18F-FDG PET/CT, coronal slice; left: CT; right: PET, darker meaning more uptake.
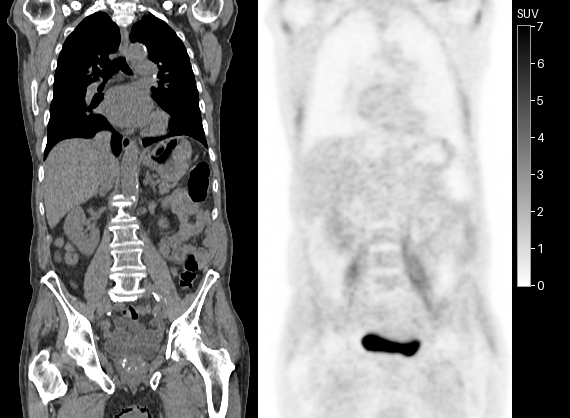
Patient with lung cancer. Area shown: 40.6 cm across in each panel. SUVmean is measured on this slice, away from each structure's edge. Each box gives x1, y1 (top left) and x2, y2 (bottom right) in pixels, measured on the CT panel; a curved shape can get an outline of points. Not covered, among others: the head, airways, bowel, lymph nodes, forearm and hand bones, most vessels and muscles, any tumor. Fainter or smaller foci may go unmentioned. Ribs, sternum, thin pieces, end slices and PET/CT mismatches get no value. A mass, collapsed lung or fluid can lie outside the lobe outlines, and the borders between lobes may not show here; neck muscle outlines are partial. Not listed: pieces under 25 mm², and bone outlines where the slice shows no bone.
The plane lies in the middle of the trunk.
On this slice:
Left adrenal gland: x1=143 y1=171 x2=154 y2=190
Right adrenal gland: x1=94 y1=187 x2=105 y2=196
Urinary bladder: x1=103 y1=332 x2=162 y2=357; peak above SUV 7, the top of the scale
Left kidney: x1=158 y1=217 x2=168 y2=228
Right kidney: x1=63 y1=206 x2=98 y2=254; SUVmean 1.9
Liver: x1=43 y1=139 x2=105 y2=226 and x1=113 y1=159 x2=117 y2=171; SUVmean 1.4
Left lower lobe: x1=161 y1=99 x2=206 y2=147 and x1=143 y1=139 x2=158 y2=145; SUVmean 0.4
Right lower lobe: x1=44 y1=92 x2=110 y2=158 and x1=111 y1=131 x2=121 y2=155; SUVmean 0.3
Right middle lobe: x1=66 y1=92 x2=83 y2=98 and x1=52 y1=101 x2=58 y2=102
Left upper lobe: x1=130 y1=15 x2=197 y2=106; SUVmean 0.3
Right upper lobe: x1=53 y1=13 x2=119 y2=100; SUVmean 0.3
Pancreas: x1=158 y1=180 x2=175 y2=192; SUVmean 1.2
Stomach: x1=154 y1=137 x2=191 y2=181; SUVmean 1.0
Myocardium: x1=144 y1=111 x2=168 y2=136; SUVmean 1.3
Left atrium: x1=103 y1=86 x2=149 y2=126; SUVmean 1.2
Aorta: x1=120 y1=144 x2=137 y2=196 and x1=129 y1=45 x2=145 y2=59; SUVmean 1.3
Left iliac artery: outline 150,285 153,285 155,290 160,294 164,306 162,306 160,302 154,297 150,290
Left iliac vein: x1=143 y1=281 x2=149 y2=297 and x1=159 y1=309 x2=166 y2=318
Right iliac vein: x1=97 y1=294 x2=108 y2=314; SUVmean 1.3
Inferior vena cava: x1=92 y1=131 x2=114 y2=192; SUVmean 1.2
Pulmonary artery: x1=136 y1=62 x2=151 y2=76 and x1=94 y1=84 x2=98 y2=85; SUVmean 0.9
Left gluteus medius: x1=214 y1=283 x2=234 y2=336; SUVmean 1.5
Right gluteus medius: x1=28 y1=287 x2=55 y2=353; SUVmean 1.1
Left gluteus minimus: x1=200 y1=291 x2=216 y2=342; SUVmean 1.3
Right gluteus minimus: x1=49 y1=296 x2=67 y2=348; SUVmean 1.6
Left iliopsoas: outline 144,234 166,266 166,271 180,298 189,292 193,292 202,279 201,288 196,297 177,318 169,318 164,300 156,290 148,273 148,266 144,256 146,248; SUVmean 2.5
Right iliopsoas: outline 104,231 108,236 107,248 110,255 110,265 102,297 94,307 90,318 87,318 71,305 64,295 62,287 77,300 85,299 85,274; SUVmean 2.0
Left ilium and acetabulum: outline 208,270 213,270 218,276 208,287 201,302 196,319 199,333 197,335 183,335 175,342 172,342 170,348 175,352 177,359 172,359 171,357 167,359 165,351 169,342 170,326 192,305 202,288; SUVmean 1.3
Left inferior pubic (ischiopubic) ramus and ischium: x1=150 y1=371 x2=160 y2=389; SUVmean 1.0
Right ilium, acetabulum and ischium: outline 49,270 52,270 55,274 59,288 70,305 88,321 100,370 112,382 112,393 103,391 97,381 91,380 85,374 84,367 77,363 75,357 76,349 68,348 65,340 68,333 67,313 56,294 45,282 40,280; SUVmean 1.0
Sacrum: x1=112 y1=296 x2=136 y2=301
Left clavicle: x1=164 y1=0 x2=171 y2=8
Right clavicle: x1=71 y1=0 x2=80 y2=10
Left femur: x1=174 y1=334 x2=233 y2=417; SUVmean 0.6
Right femur: x1=28 y1=351 x2=66 y2=404 and x1=66 y1=345 x2=81 y2=359; SUVmean 0.6
Left humerus: x1=192 y1=0 x2=222 y2=21; SUVmean 0.5
Right humerus: x1=23 y1=0 x2=54 y2=25; SUVmean 0.5
Left scapula: x1=180 y1=6 x2=185 y2=12
Right scapula: x1=31 y1=79 x2=37 y2=113 and x1=36 y1=19 x2=52 y2=33 and x1=62 y1=6 x2=69 y2=16; SUVmean 1.0
Vertebrae (parts of six levels): x1=100 y1=0 x2=135 y2=18 and x1=117 y1=21 x2=131 y2=25 and x1=111 y1=206 x2=135 y2=220 and x1=109 y1=225 x2=140 y2=246 and x1=111 y1=249 x2=144 y2=269 and x1=110 y1=274 x2=144 y2=293; SUVmean 1.5
Right ribs: x1=85 y1=0 x2=104 y2=16 and x1=64 y1=28 x2=72 y2=35 and x1=56 y1=45 x2=61 y2=53 and x1=51 y1=60 x2=55 y2=70 and x1=48 y1=75 x2=53 y2=85 and x1=47 y1=90 x2=52 y2=102 and x1=44 y1=111 x2=49 y2=125 and x1=42 y1=137 x2=46 y2=151 and x1=38 y1=165 x2=42 y2=181 and x1=40 y1=202 x2=42 y2=213
Left ribs: x1=137 y1=6 x2=142 y2=8 and x1=150 y1=9 x2=166 y2=21 and x1=176 y1=32 x2=183 y2=40 and x1=187 y1=49 x2=192 y2=57 and x1=192 y1=64 x2=196 y2=74 and x1=197 y1=82 x2=200 y2=91 and x1=198 y1=101 x2=204 y2=111 and x1=202 y1=120 x2=207 y2=134 and x1=209 y1=148 x2=213 y2=160 and x1=214 y1=180 x2=216 y2=190 and x1=211 y1=208 x2=216 y2=216
A focus of increased uptake lies in the left arm or shoulder, at x1=218 y1=11 x2=221 y2=21; peak SUV 2.9 in this picture. Focal uptake at the level of the lower neck or upper chest, 15 cm right of the midline, at x1=26 y1=24 x2=30 y2=29: peak SUV 2.8 in this picture.